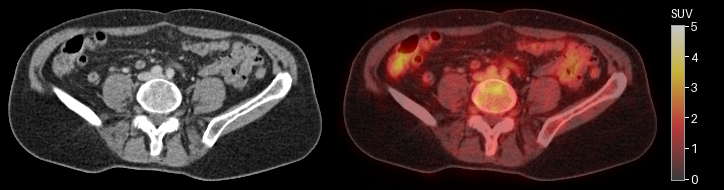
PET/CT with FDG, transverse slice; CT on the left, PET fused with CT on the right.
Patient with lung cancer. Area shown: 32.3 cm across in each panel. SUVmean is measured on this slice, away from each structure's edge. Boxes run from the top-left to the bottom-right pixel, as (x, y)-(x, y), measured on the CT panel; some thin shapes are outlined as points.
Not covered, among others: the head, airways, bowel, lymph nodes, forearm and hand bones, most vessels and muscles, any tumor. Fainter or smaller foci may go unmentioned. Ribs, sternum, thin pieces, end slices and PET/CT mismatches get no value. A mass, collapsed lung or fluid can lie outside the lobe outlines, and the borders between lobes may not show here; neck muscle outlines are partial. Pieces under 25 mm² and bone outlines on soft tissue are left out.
Lower abdomen, at the iliac crests.
[{"structure": "left common iliac artery", "location": "(166, 67)-(174, 77)"}, {"structure": "right common iliac artery", "location": "(152, 66)-(161, 74)"}, {"structure": "left common iliac vein", "location": "(153, 74)-(163, 77)"}, {"structure": "right common iliac vein", "location": "(139, 72)-(151, 80)"}, {"structure": "left paraspinal muscles", "location": "(164, 134)-(201, 165)", "uptake": "mean SUV 0.8"}, {"structure": "right paraspinal muscles", "location": "(102, 124)-(148, 160)", "uptake": "mean SUV 0.9"}, {"structure": "left gluteus medius", "location": "outline (272, 100) (275, 105) (268, 114) (243, 128) (226, 133) (227, 127) (233, 121)", "uptake": "mean SUV 0.8"}, {"structure": "left psoas muscle", "location": "(192, 78)-(223, 111)", "uptake": "mean SUV 1.3"}, {"structure": "right psoas muscle", "location": "(102, 74)-(132, 110)", "uptake": "mean SUV 1.2"}, {"structure": "left iliac bone", "location": "outline (279, 72) (288, 72) (291, 77) (285, 94) (266, 100) (230, 120) (211, 147) (202, 142) (213, 118) (228, 114) (257, 97)", "uptake": "mean SUV 1.2"}, {"structure": "right iliac bone", "location": "outline (53, 86) (88, 107) (101, 121) (100, 125) (93, 125) (77, 111) (65, 105) (53, 91)", "uptake": "mean SUV 0.9"}, {"structure": "vertebrae (parts of two levels)", "location": "(136, 80)-(181, 113) and (132, 117)-(143, 125) and (170, 118)-(178, 128) and (138, 120)-(174, 154)", "uptake": "mean SUV 2.5"}]